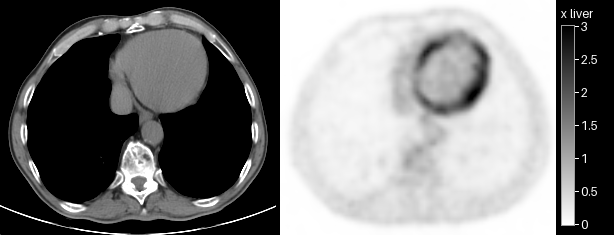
PET/CT with FDG, transverse slice; left: CT; right: PET, darker meaning more uptake.
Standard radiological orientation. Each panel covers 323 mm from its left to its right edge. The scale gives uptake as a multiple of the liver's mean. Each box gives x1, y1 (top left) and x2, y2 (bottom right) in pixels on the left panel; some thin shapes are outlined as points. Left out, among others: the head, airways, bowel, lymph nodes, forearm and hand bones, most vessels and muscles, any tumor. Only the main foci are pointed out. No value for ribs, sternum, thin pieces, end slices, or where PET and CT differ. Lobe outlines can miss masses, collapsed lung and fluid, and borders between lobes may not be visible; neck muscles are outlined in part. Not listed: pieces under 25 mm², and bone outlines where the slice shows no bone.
The slice passes through the chest.
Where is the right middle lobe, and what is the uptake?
Outline 112,34 118,35 118,41 107,58 106,78 77,80 28,110 37,85 54,62 65,55 73,44 83,39; mean uptake 0.1 times the liver's.
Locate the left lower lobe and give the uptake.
At x1=159 y1=93 x2=250 y2=197; mean uptake 0.2 times the liver's.
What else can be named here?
Right lower lobe: x1=27 y1=79 x2=138 y2=202; mean uptake 0.2 times the liver's
Left ventricle: x1=144 y1=44 x2=202 y2=103; mean uptake 1.1 times the liver's
Left deep back muscles: x1=147 y1=195 x2=187 y2=212; mean uptake 0.5 times the liver's
Aorta: x1=141 y1=121 x2=163 y2=144; mean uptake 0.7 times the liver's
Vertebrae (parts of two levels): x1=121 y1=143 x2=155 y2=187 and outline 154,185 156,185 156,189 147,194 141,203 131,194 124,192 122,188 141,192; mean uptake 0.9 times the liver's
Left ribs: x1=217 y1=43 x2=232 y2=61 and x1=245 y1=85 x2=254 y2=106 and x1=252 y1=124 x2=257 y2=142 and x1=239 y1=161 x2=250 y2=183 and x1=155 y1=170 x2=164 y2=185 and x1=193 y1=198 x2=217 y2=206
Right deep back muscles: x1=94 y1=196 x2=138 y2=214; mean uptake 0.4 times the liver's
Left upper lobe: x1=200 y1=38 x2=244 y2=103; mean uptake 0.2 times the liver's
Right ribs: x1=24 y1=87 x2=33 y2=106 and x1=21 y1=126 x2=26 y2=143 and x1=29 y1=162 x2=39 y2=181 and x1=112 y1=173 x2=122 y2=186 and x1=62 y1=203 x2=85 y2=211
Inferior vena cava: x1=110 y1=90 x2=131 y2=114
Right ventricle: x1=115 y1=29 x2=188 y2=82; mean uptake 1.4 times the liver's
Myocardium: outline 189,36 199,41 208,58 208,76 202,92 191,105 179,111 163,112 149,107 136,93 135,80 167,45; mean uptake 1.1 times the liver's
Sternum: x1=129 y1=23 x2=140 y2=32
Right atrium: x1=111 y1=67 x2=126 y2=92